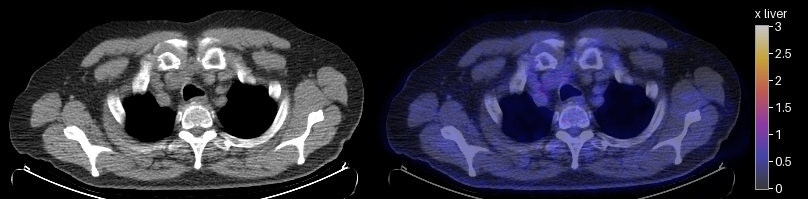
PET/CT with FDG, axial view; CT on the left, PET fused with CT on the right.
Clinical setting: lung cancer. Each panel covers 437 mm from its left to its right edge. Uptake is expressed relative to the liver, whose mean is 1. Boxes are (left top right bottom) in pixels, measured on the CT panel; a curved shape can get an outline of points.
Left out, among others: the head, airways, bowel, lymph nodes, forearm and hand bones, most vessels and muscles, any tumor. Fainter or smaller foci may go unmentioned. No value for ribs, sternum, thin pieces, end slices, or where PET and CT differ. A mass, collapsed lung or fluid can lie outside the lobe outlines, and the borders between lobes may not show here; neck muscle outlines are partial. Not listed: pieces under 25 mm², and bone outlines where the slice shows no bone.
Level of the thoracic inlet.
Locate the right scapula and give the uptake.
Outline 71,125 78,127 92,144 107,149 95,157 97,175 92,174 91,163 80,143 64,133 64,129; mean uptake 0.4 times the liver's.
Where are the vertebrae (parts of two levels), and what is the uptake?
At (182 106 211 128) and (206 131 213 134) and outline 182,132 195,138 201,138 205,134 214,134 201,150 198,168 195,167 196,155 191,144 179,135 and (215 139 228 149) and (169 144 175 148); mean uptake 0.6 times the liver's.
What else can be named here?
Right upper lobe: (124 93 174 141); mean uptake 0.2 times the liver's
Left scapula: outline 315,111 321,111 323,117 311,126 303,145 303,161 298,162 299,150 294,144 279,146 300,136 306,129 308,116
Right ribs: (133 70 147 94) and (108 98 125 123)
Left clavicle: (200 47 226 68); mean uptake 0.5 times the liver's
Left upper lobe: (219 81 275 138); mean uptake 0.2 times the liver's
Left deep back muscles: (204 143 226 164); mean uptake 0.5 times the liver's
Left thyroid lobe: (202 74 213 83)
Left ribs: (238 68 252 83) and (269 85 279 99) and outline 282,103 286,105 283,120 266,140 245,147 229,144 222,136 222,132 238,139 257,139 263,136 272,125
Sternum: (169 39 185 52) and (200 38 212 50)
Right clavicle: (157 51 179 69); mean uptake 0.5 times the liver's
Right deep back muscles: (167 141 192 164); mean uptake 0.4 times the liver's